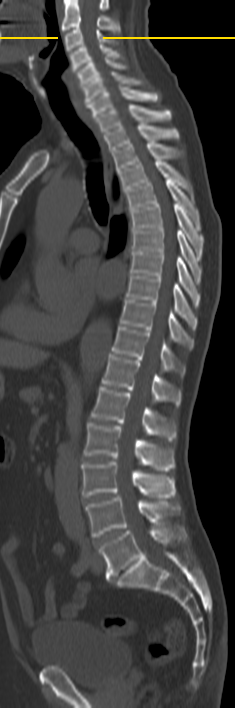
The yellow line on this side view shows where the following axial slice lies.
The line runs through the body of C3.
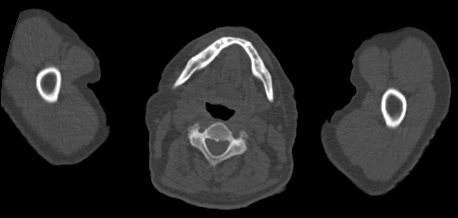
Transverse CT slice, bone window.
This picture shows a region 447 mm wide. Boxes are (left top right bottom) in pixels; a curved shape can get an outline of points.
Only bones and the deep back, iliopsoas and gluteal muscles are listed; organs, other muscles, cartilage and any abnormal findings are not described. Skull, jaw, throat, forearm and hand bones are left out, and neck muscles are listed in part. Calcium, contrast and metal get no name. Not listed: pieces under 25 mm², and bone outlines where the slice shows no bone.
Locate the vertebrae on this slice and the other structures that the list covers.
On this slice:
C3 vertebra: (188 123 247 166)
Left humerus: (380 88 406 130)
Right humerus: (36 66 61 104)